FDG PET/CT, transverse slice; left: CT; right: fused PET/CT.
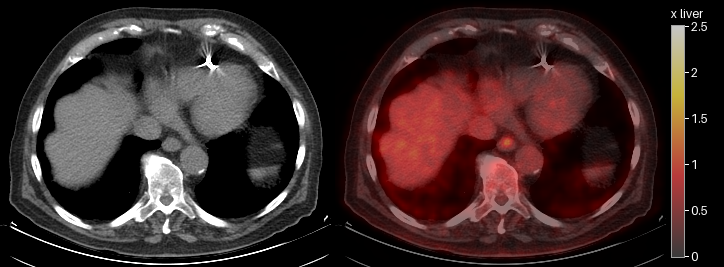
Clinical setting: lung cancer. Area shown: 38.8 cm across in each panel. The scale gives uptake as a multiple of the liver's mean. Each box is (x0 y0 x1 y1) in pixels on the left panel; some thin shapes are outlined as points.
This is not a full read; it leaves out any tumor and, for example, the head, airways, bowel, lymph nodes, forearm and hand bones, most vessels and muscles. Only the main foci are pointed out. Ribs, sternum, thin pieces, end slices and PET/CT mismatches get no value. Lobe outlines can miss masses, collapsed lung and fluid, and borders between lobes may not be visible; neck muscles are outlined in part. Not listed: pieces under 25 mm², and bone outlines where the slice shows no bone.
Level of the lung bases and upper abdomen.
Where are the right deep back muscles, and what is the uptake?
At (122 215 161 236); mean uptake 0.2 times the liver's.
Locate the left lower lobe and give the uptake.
At (195 112 298 217); mean uptake 0.3 times the liver's.
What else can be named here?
Inferior vena cava: (132 117 161 139); mean uptake 0.7 times the liver's
Left deep back muscles: (171 214 209 236); mean uptake 0.2 times the liver's
Vertebrae (parts of two levels): (136 157 194 221) and (163 220 169 233); mean uptake 0.7 times the liver's
Left ventricle: (206 85 239 121)
Right ventricle: (162 63 239 106); mean uptake 0.4 times the liver's
Right atrium: (145 84 170 119)
Left upper lobe: (255 75 295 117); mean uptake 0.1 times the liver's
Right ribs: (67 57 79 64) and (33 107 42 131) and (31 156 40 181) and outline 137,204 140,204 140,206 135,216 132,216 120,224 109,226 112,221 and (55 207 90 228)
Myocardium: (189 73 255 137); mean uptake 0.5 times the liver's
Right lower lobe: outline 52,100 52,126 43,136 42,152 53,183 73,193 88,191 97,186 111,170 126,141 131,137 158,141 157,147 146,148 139,155 136,193 129,207 120,215 98,220 81,217 64,208 50,193 38,157 38,135 46,103; mean uptake 0.4 times the liver's
Right middle lobe: (48 61 94 101) and (95 39 138 51)
Aorta: (180 145 208 174); mean uptake 0.6 times the liver's
Spleen: (250 168 266 179)
Liver: (45 81 136 186); here 0.9 times the whole liver's mean
Left ribs: (261 62 278 79) and (293 101 303 125) and (296 146 304 168) and (257 193 285 217) and outline 197,207 205,213 227,223 227,225 220,226 208,222 199,215